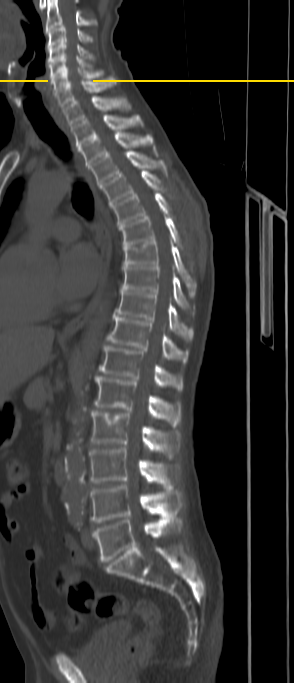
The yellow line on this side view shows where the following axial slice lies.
Level: C6.
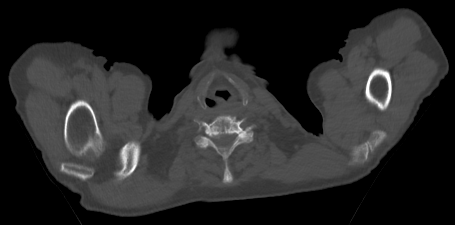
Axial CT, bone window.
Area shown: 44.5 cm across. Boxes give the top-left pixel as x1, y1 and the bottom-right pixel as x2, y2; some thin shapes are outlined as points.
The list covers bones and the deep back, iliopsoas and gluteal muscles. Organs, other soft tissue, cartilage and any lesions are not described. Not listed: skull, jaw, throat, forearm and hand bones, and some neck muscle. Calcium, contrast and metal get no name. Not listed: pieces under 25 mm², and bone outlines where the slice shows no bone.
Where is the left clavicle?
At x1=351 y1=144 x2=368 y2=161.
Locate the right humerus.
At x1=64 y1=99 x2=103 y2=159.
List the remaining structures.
Right clavicle: x1=114 y1=142 x2=139 y2=181
Left scapula: x1=366 y1=131 x2=385 y2=150
Part of C7: x1=195 y1=136 x2=218 y2=148 and x1=224 y1=167 x2=231 y2=182
Right scapula: x1=60 y1=161 x2=93 y2=179
Left humerus: x1=365 y1=67 x2=391 y2=110
C6 vertebra: outline 222,116 242,120 239,126 243,131 253,126 251,140 238,144 226,158 216,149 228,148 238,135 208,135 206,128 202,126 199,130 195,121 209,124
Right deep back muscles (part): x1=188 y1=156 x2=217 y2=178
Left deep back muscles (part): x1=235 y1=150 x2=261 y2=175